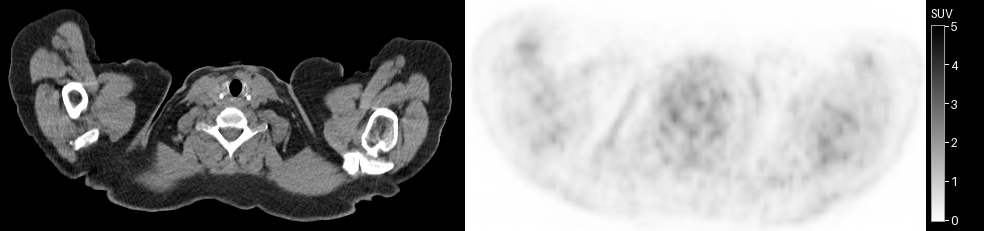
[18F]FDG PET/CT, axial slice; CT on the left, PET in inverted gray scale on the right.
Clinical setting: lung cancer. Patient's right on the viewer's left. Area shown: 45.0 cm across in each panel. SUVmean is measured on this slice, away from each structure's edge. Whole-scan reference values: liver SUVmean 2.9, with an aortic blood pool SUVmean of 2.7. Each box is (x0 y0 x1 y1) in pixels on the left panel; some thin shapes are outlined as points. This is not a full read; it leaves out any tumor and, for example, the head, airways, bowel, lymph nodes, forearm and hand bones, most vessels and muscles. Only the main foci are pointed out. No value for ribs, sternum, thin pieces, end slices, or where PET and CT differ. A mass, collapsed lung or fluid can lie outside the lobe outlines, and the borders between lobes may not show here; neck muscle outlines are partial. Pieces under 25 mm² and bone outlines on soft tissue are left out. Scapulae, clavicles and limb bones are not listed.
Level of the lower cervical spine.
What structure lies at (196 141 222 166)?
Right deep back muscles (part), SUVmean about 0.9.
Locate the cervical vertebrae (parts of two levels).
At (221 108 242 115) and (218 116 225 126) and outline 243,119 247,128 265,124 266,129 250,135 231,153 212,133 196,127 198,124 215,127 227,142 234,142 246,127 235,126.
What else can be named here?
Left deep back muscles (part): (236 144 262 169); SUVmean about 0.9